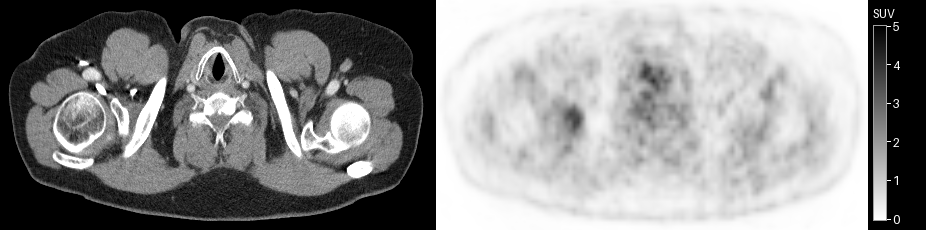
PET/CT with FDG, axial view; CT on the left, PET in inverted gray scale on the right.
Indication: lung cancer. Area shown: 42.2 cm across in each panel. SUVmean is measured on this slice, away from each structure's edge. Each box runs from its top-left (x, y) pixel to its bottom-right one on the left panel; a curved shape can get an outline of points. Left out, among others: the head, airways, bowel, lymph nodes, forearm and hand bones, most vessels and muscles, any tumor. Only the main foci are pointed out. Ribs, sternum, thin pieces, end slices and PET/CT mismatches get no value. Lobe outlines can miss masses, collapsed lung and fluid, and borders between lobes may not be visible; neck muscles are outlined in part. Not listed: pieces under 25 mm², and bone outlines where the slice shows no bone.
The slice passes through the lower neck.
On this slice:
- Left thyroid lobe: (240, 68) to (243, 79)
- Right thyroid lobe: (191, 69) to (196, 83)
- Left deep back muscles (part): (231, 134) to (242, 152)
- Right deep back muscles (part): (195, 139) to (205, 150)
- Left clavicle: outline (267, 70) (274, 74) (280, 85) (300, 155) (287, 142) (267, 82); SUVmean 0.7
- Right clavicle: outline (164, 76) (165, 88) (148, 134) (132, 153) (125, 155) (126, 144) (138, 118); SUVmean 1.8
- Left humerus: (329, 103) to (369, 147); SUVmean 0.6
- Right humerus: (54, 92) to (105, 152); SUVmean 0.6
- Left scapula: (299, 123) to (349, 153) and (347, 161) to (371, 177); SUVmean 1.3
- Right scapula: (101, 100) to (132, 141) and (54, 153) to (92, 168); SUVmean 1.3
- Cervical vertebrae (parts of two levels): (194, 93) to (245, 113) and (232, 110) to (251, 121) and (189, 114) to (211, 127) and (231, 119) to (248, 124) and (215, 130) to (225, 144); SUVmean 2.1